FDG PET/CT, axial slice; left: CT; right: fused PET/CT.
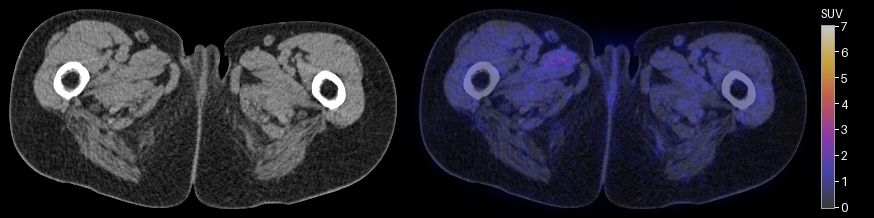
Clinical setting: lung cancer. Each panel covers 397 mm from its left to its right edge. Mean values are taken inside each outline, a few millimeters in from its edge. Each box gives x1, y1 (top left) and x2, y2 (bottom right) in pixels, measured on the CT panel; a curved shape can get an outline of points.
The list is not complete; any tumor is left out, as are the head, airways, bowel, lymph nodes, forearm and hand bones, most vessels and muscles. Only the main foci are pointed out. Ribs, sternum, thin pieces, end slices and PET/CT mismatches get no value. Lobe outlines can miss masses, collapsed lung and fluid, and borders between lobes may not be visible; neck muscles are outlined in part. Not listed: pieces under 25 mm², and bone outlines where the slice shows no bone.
Upper thighs.
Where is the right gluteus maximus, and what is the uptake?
At x1=68 y1=112 x2=134 y2=174; mean SUV 0.5.
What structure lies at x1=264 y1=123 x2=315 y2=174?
Left gluteus maximus, mean SUV 0.5.
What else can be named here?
Left femur: x1=312 y1=70 x2=345 y2=109; mean SUV 0.6
Right femur: x1=53 y1=61 x2=88 y2=98; mean SUV 0.6